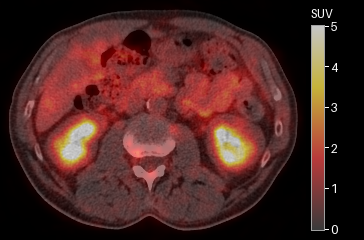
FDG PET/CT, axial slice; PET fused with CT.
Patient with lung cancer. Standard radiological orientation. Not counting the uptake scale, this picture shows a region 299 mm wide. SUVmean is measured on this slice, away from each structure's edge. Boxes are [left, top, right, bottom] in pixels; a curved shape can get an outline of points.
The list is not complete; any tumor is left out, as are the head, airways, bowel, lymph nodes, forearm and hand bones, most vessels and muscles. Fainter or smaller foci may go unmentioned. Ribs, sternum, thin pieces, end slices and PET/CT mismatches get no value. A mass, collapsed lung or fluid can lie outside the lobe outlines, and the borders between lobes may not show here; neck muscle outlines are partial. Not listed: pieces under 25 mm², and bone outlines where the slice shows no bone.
Abdomen.
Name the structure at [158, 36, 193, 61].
Stomach, SUVmean about 0.8.
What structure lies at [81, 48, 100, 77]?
Gallbladder, SUVmean about 1.8.
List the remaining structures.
Right ribs: [24, 101, 33, 115] and [35, 144, 42, 158]
Right deep back muscles: [78, 179, 145, 217]; SUVmean about 0.5
Right kidney: [46, 113, 105, 167]; SUVmean about 3.4
Left psoas: [177, 127, 199, 164]; SUVmean about 0.5
Left ribs: [274, 92, 280, 98] and [275, 121, 282, 134] and [261, 152, 270, 164]
Liver: outline 124,25 133,25 133,29 117,43 109,44 99,52 91,47 82,48 80,61 91,76 90,81 74,96 73,106 68,111 51,126 38,131 37,112 44,81 64,57 70,44 98,31 and [147, 30, 160, 37]; SUVmean about 1.4
Pancreas: [132, 65, 168, 95]; SUVmean about 1.8
Left kidney: [207, 115, 263, 171]; SUVmean about 2.6
Aorta: [146, 96, 166, 114]; SUVmean about 0.9
Right psoas: [98, 124, 123, 169]; SUVmean about 0.5
Inferior vena cava: [123, 95, 143, 112]
Left deep back muscles: [155, 176, 219, 217]; SUVmean about 0.5
Vertebra: [124, 136, 174, 157] and [134, 165, 163, 189]
On PET there is increased uptake at [216, 128, 243, 162], in or next to the left kidney (peak over SUV 5, where the scale ends). Increased uptake in or close to the right kidney lies at [61, 123, 93, 160]; peak over SUV 5, where the scale ends.